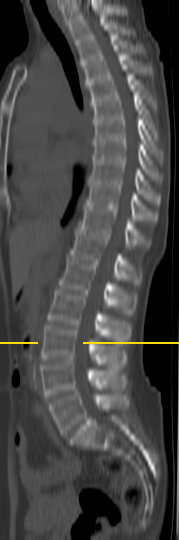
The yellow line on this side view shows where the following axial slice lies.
The line crosses the L3 vertebral body.
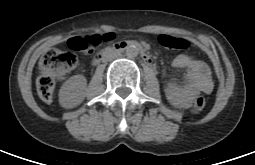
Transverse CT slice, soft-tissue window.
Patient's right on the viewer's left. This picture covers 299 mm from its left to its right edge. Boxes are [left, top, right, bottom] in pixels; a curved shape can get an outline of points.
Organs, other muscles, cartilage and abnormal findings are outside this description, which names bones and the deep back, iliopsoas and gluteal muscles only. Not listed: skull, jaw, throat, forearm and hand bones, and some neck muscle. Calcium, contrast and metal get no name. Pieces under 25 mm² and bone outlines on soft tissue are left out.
| Structure | Location |
|---|---|
| part of L2 | [120, 120, 126, 130] |
| L3 vertebra | outline 119,59 130,60 136,65 140,91 157,102 146,100 137,103 130,98 124,103 124,109 119,99 114,99 108,105 100,100 88,104 106,90 108,69 |
| left deep back muscles | [129, 107, 174, 140] |
| right deep back muscles | [69, 106, 117, 140] |
| left psoas | [143, 66, 158, 96] |
| right psoas | [87, 67, 103, 95] |